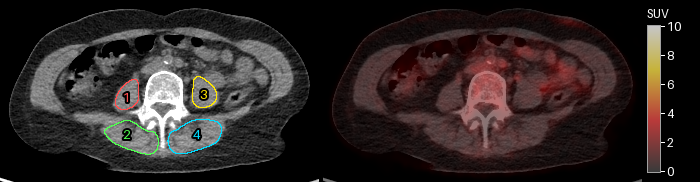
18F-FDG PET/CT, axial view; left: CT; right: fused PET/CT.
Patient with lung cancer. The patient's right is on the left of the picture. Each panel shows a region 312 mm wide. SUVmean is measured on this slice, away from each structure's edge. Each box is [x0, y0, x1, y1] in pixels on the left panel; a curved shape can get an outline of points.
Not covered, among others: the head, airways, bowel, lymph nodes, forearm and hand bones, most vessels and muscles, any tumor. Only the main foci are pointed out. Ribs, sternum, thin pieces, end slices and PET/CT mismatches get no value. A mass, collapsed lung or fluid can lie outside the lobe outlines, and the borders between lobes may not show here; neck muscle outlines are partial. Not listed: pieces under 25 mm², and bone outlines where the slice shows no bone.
Abdomen.
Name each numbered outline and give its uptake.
1: right psoas, SUVmean 0.7
2: right deep back muscles, SUVmean 0.7
3: left psoas, SUVmean 0.8
4: left deep back muscles, SUVmean 0.7
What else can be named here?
Left common iliac artery: [173, 59, 183, 67]
Right common iliac artery: [163, 55, 172, 64]
Vertebrae (parts of two levels): outline 161,71 172,73 181,80 181,103 187,112 178,119 171,115 166,117 162,147 158,118 151,115 141,122 133,113 144,103 150,77 and [148, 121, 155, 128]; SUVmean 2.0